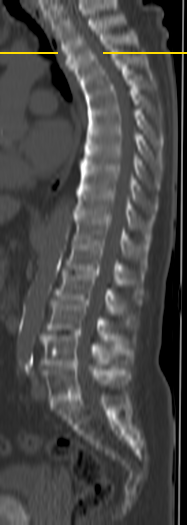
The yellow line on this side view shows where the following axial slice lies.
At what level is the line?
The line runs through the body of T3.
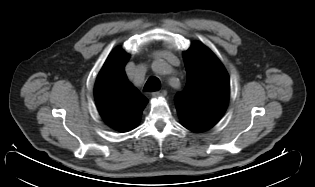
Axial CT, soft-tissue window.
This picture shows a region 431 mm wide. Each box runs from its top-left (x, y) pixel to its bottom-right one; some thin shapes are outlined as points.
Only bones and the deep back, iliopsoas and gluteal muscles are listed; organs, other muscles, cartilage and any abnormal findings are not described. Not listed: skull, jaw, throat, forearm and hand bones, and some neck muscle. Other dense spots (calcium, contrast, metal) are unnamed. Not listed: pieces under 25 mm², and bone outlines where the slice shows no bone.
T3 vertebra: (149, 98) to (170, 119). The part of T4 is at outline (151, 121) (154, 121) (153, 126) (159, 133) (164, 130) (166, 121) (168, 121) (183, 136) (169, 133) (162, 139) (160, 145) (158, 139) (152, 134) (137, 138) (136, 136) (148, 127). Left 1st rib at (184, 39) to (188, 43). Left 2nd rib: (199, 36) to (221, 58). Left 3rd rib at (230, 78) to (236, 98). Left 4th rib: (216, 113) to (229, 130) and (172, 119) to (185, 131). Right 2nd rib: outline (112, 42) (95, 77) (91, 79) (87, 85) (87, 80) (92, 69) (102, 53). Right 3rd rib at (90, 102) to (97, 120). Right 4th rib: outline (146, 118) (148, 119) (147, 124) (131, 137) (121, 140) (109, 140) (98, 133) (99, 131) (104, 131) (121, 134) (133, 131). The sternum is at (139, 28) to (175, 43). The left scapula is at outline (254, 107) (261, 107) (264, 112) (261, 115) (255, 115) (251, 126) (237, 137) (235, 143) (239, 150) (232, 152) (225, 148) (213, 148) (208, 151) (210, 145) (230, 142) (239, 134) (238, 131) (247, 128) (251, 122) (251, 110). Right scapula: outline (53, 109) (65, 111) (66, 126) (82, 142) (105, 145) (108, 153) (91, 146) (81, 157) (77, 156) (75, 151) (79, 146) (78, 139) (66, 129) (61, 117) (53, 115). The left deep back muscles are at (164, 135) to (184, 153). Right deep back muscles: (132, 136) to (157, 155).